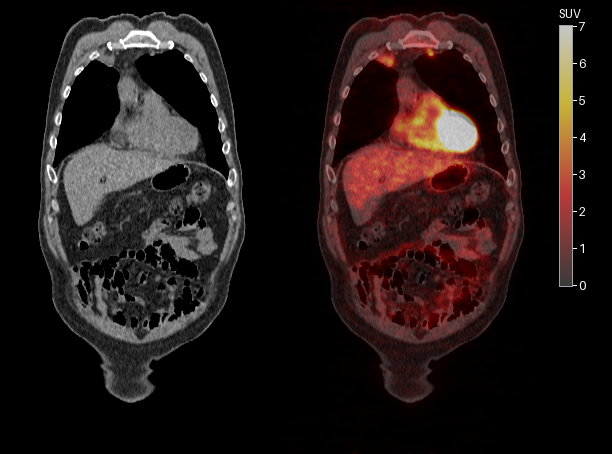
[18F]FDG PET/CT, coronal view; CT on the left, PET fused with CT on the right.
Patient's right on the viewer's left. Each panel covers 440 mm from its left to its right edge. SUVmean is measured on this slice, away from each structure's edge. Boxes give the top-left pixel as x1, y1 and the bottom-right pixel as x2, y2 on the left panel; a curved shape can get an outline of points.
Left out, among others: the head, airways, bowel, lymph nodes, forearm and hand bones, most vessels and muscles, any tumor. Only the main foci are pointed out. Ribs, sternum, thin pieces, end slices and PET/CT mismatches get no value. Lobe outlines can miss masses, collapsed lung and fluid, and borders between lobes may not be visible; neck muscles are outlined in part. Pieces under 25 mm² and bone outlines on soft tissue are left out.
The plane lies in the front part of the trunk.
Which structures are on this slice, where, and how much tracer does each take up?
Liver x1=62 y1=144 x2=176 y2=224: SUVmean 2.3. Right lower lobe x1=53 y1=126 x2=101 y2=166: SUVmean 0.3. The right middle lobe is at x1=60 y1=77 x2=117 y2=132, SUVmean 0.3. Left upper lobe outline 169,51 178,51 182,54 206,86 209,100 216,114 218,138 220,139 221,153 227,169 226,175 207,164 207,152 205,151 205,143 200,129 188,117 178,112 142,76 141,69 137,65 142,56 145,54 155,56: SUVmean 0.4. The right upper lobe is at x1=78 y1=62 x2=118 y2=108, SUVmean 0.4. The stomach is at x1=150 y1=163 x2=190 y2=190, SUVmean 1.2. Myocardium x1=161 y1=114 x2=199 y2=153: above SUV 7, the top of the scale. Right atrium: x1=112 y1=111 x2=122 y2=130. The left ventricle is at x1=172 y1=122 x2=194 y2=149, above SUV 7, the top of the scale. Right ventricle, x1=123 y1=99 x2=178 y2=155, SUVmean 4.0. Aorta x1=117 y1=77 x2=134 y2=102: SUVmean 1.4. The pulmonary artery is at x1=144 y1=90 x2=159 y2=98, SUVmean 2.9. Sternum at x1=120 y1=30 x2=159 y2=48. Right ribs at x1=89 y1=51 x2=97 y2=57 and x1=74 y1=68 x2=82 y2=74 and x1=64 y1=86 x2=69 y2=97 and x1=55 y1=114 x2=61 y2=125 and x1=50 y1=137 x2=55 y2=147 and x1=46 y1=165 x2=55 y2=181. The left ribs are at x1=169 y1=41 x2=173 y2=48 and x1=185 y1=54 x2=191 y2=61 and x1=200 y1=73 x2=206 y2=82 and x1=210 y1=94 x2=216 y2=106 and x1=219 y1=118 x2=223 y2=130 and x1=222 y1=143 x2=229 y2=153 and x1=228 y1=169 x2=235 y2=185.
There is a focus of increased uptake in the chest, left of the midline, next to the left upper lobe and the sternum (peak SUV 4.7 in this picture), at x1=147 y1=49 x2=153 y2=55. There is a focus of increased uptake in the chest, right of the midline, next to the right upper lobe (peak SUV 4.4 in this picture), at x1=103 y1=58 x2=113 y2=65.